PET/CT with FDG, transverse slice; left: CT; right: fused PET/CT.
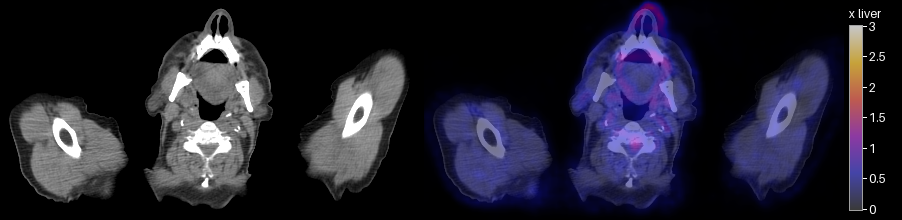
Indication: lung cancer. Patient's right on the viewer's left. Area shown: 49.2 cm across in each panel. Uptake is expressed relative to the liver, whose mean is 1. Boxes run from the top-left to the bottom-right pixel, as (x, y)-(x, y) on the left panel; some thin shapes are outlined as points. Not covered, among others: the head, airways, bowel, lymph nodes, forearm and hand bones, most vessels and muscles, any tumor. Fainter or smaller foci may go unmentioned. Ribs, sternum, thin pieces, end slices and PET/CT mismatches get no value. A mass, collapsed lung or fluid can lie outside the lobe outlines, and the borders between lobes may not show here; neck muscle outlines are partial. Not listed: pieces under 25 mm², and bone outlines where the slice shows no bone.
Level of the middle cervical spine.
The left deep back muscles (part) are at (215, 167)-(221, 174). Right deep back muscles (part): (183, 166)-(194, 174). Left humerus, (343, 94)-(371, 136), mean uptake 0.4 times the liver's. Right humerus (53, 119)-(80, 157): mean uptake 0.2 times the liver's. The cervical vertebrae (parts of three levels) are at (201, 122)-(215, 129) and (184, 129)-(230, 153) and (196, 147)-(201, 154) and (205, 157)-(210, 171).